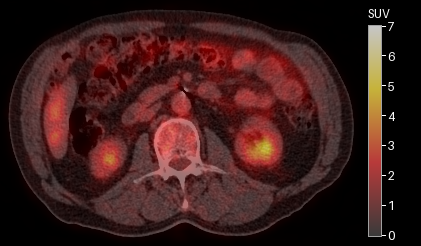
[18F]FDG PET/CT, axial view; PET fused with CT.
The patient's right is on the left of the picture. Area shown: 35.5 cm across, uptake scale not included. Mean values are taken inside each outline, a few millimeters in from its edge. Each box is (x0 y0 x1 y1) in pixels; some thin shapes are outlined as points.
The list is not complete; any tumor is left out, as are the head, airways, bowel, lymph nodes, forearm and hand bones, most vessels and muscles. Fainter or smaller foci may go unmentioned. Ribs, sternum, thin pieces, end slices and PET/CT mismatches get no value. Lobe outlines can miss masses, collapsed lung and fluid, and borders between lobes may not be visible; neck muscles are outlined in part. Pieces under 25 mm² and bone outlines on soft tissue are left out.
Abdominal level.
[{"structure": "left kidney", "location": "(235 116 282 165)", "uptake": "mean SUV 2.8, above the liver"}, {"structure": "right kidney", "location": "(90 138 126 175)", "uptake": "mean SUV 2.4, above the liver"}, {"structure": "liver", "location": "(44 78 75 158)", "uptake": "mean SUV 2.0"}, {"structure": "pancreas", "location": "(141 86 162 100)"}, {"structure": "aorta", "location": "(170 93 191 112)", "uptake": "mean SUV 2.0, similar to the liver"}, {"structure": "IVC", "location": "(141 107 154 120)"}, {"structure": "left paraspinal muscles", "location": "(190 175 266 220)", "uptake": "mean SUV 0.6"}, {"structure": "right paraspinal muscles", "location": "(100 183 179 220)", "uptake": "mean SUV 0.7"}, {"structure": "left psoas muscle", "location": "(206 130 231 165)", "uptake": "mean SUV 0.7"}, {"structure": "right psoas muscle", "location": "(132 135 151 171)", "uptake": "mean SUV 0.7"}, {"structure": "vertebra", "location": "(146 118 223 188) and (183 200 186 208)", "uptake": "mean SUV 2.1"}]
On PET there is increased uptake at (256 141 270 154), in or next to the left kidney (SUV up to 5.2 here).